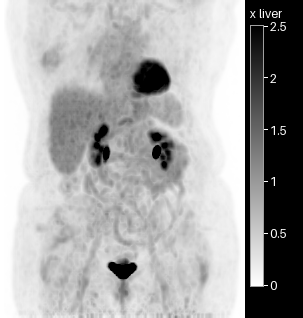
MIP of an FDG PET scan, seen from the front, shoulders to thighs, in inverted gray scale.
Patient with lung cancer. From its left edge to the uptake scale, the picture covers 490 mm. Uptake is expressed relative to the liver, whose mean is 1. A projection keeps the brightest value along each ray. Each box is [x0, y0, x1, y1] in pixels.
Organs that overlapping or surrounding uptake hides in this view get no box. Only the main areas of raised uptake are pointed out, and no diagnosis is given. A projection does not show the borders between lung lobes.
[{"structure": "heart", "location": "[96, 54, 171, 98]", "uptake": "peak above 2.5 times the liver's mean, the top of the scale"}, {"structure": "liver", "location": "[47, 85, 138, 183]", "uptake": "projected value about 1.1 x the liver's mean"}, {"structure": "spleen", "location": "[133, 92, 183, 130]", "uptake": "projected value about 0.8 x the liver's mean"}, {"structure": "right kidney", "location": "[78, 117, 114, 173]", "uptake": "peak above 2.5 times the liver's mean, the top of the scale"}, {"structure": "left kidney", "location": "[143, 124, 178, 178]", "uptake": "peak above 2.5 times the liver's mean, the top of the scale"}, {"structure": "urinary bladder", "location": "[107, 259, 137, 280]", "uptake": "peak above 2.5 times the liver's mean, the top of the scale"}]